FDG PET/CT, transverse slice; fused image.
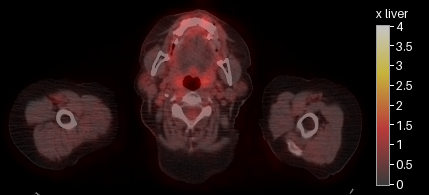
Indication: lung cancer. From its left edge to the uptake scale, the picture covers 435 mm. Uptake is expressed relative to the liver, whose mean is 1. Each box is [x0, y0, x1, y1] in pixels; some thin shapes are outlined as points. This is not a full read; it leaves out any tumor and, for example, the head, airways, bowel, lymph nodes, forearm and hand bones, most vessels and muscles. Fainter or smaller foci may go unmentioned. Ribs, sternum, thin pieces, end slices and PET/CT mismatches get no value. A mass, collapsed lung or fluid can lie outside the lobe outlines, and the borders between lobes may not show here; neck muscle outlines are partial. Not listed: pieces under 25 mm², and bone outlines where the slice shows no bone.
Level of the middle cervical spine.
[{"structure": "left humerus", "location": "[298, 112, 317, 137]", "uptake": "about 0.3 x liver"}, {"structure": "right humerus", "location": "[56, 109, 75, 129]", "uptake": "about 0.3 x liver"}, {"structure": "left scapula", "location": "[289, 143, 299, 153]"}, {"structure": "cervical vertebrae (parts of two levels)", "location": "[182, 91, 200, 104] and [171, 96, 175, 100] and outline 174,104 180,107 183,115 190,121 198,116 205,107 210,108 210,113 203,116 192,128 188,129 187,124 181,118 173,116 172,106"}]
Focal uptake at the level of the middle of the neck, left of the midline, in front of the spine, at [201, 78, 208, 83]: up to 1.6 x liver.